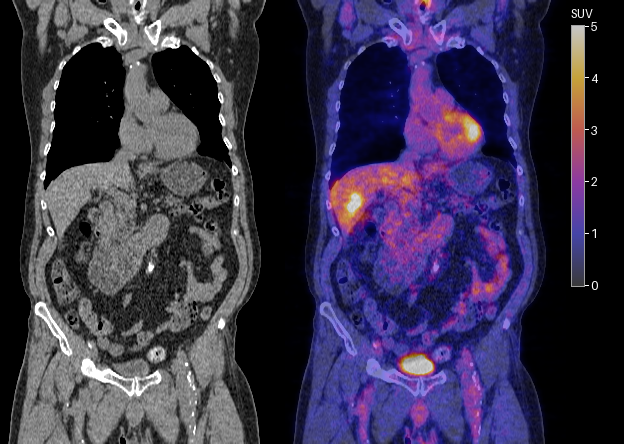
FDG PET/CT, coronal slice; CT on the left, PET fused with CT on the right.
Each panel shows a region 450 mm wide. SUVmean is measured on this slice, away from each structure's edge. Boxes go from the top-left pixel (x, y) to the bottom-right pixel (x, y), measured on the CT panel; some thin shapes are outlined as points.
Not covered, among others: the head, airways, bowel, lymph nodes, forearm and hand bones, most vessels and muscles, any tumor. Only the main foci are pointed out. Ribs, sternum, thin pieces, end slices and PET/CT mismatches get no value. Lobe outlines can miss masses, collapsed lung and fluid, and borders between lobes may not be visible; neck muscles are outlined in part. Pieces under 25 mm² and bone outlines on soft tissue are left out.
The plane lies in the middle of the trunk.
Anatomy and uptake:
Urinary bladder: (114, 358) to (148, 376); peak above SUV 5, the top of the scale
Liver: outline (106, 161) (112, 161) (115, 168) (122, 172) (129, 170) (133, 178) (132, 186) (114, 186) (113, 184) (112, 186) (90, 188) (89, 198) (79, 208) (62, 235) (57, 237) (57, 230) (46, 201) (47, 185) (63, 170) (77, 165) (85, 165) (86, 163) (105, 163); SUVmean 2.6
Left lower lobe: (224, 157) to (231, 164)
Right lower lobe: (43, 137) to (115, 186); SUVmean 0.4
Right middle lobe: (52, 107) to (122, 145); SUVmean 0.6
Left upper lobe: (153, 47) to (227, 158); SUVmean 0.4
Right upper lobe: (54, 43) to (123, 115); SUVmean 0.5
Pancreas: (106, 202) to (133, 241) and (164, 193) to (180, 205); SUVmean 1.8
Stomach: (159, 159) to (206, 194); SUVmean 1.1
Myocardium: outline (163, 112) (180, 112) (194, 122) (198, 129) (199, 138) (193, 151) (183, 156) (160, 156) (156, 153) (153, 139) (151, 138) (151, 129) (154, 131) (159, 145) (167, 152) (184, 150) (190, 145) (193, 138) (192, 129) (187, 121) (180, 117) (172, 117) (164, 121) (160, 117); SUVmean 2.5
Right atrium: (116, 109) to (150, 153); SUVmean 1.7
Left ventricle: (151, 116) to (192, 151); SUVmean 3.0
Right ventricle: (146, 129) to (150, 136)
Aorta: (124, 66) to (154, 123); SUVmean 1.9
Left external iliac or femoral artery: (177, 348) to (187, 366)
Left femoral artery: (188, 371) to (194, 389)
Right external iliac artery: (87, 341) to (94, 347)
Left external iliac or femoral vein: (171, 358) to (187, 392); SUVmean 1.5
Right external iliac or femoral vein: (89, 345) to (97, 359)
Inferior vena cava: (113, 146) to (135, 171); SUVmean 1.6
Portal and splenic vein: (99, 187) to (135, 205) and (153, 199) to (159, 203); SUVmean 2.3
Pulmonary artery: (148, 88) to (168, 110); SUVmean 1.9
Right gluteus minimus: (40, 320) to (51, 347)
Left iliopsoas: (188, 322) to (219, 385); SUVmean 0.8
Right iliopsoas: outline (54, 317) (60, 318) (73, 332) (80, 335) (86, 345) (88, 355) (81, 357) (75, 364) (71, 359) (71, 354) (73, 353) (71, 345) (57, 325) and (56, 375) to (72, 400); SUVmean 0.9
Left pubic bone: (136, 371) to (160, 396); SUVmean 1.3
Left ilium: (217, 318) to (224, 329)
Right acetabulum and pubic bone: outline (84, 358) (91, 360) (98, 369) (110, 369) (120, 377) (132, 378) (133, 392) (131, 396) (109, 381) (101, 381) (95, 377) (85, 376) (81, 370) (81, 363); SUVmean 1.4
Right ilium: outline (38, 302) (44, 302) (50, 316) (63, 333) (70, 348) (70, 355) (62, 351) (59, 346) (59, 339) (53, 334) (45, 320) (36, 314) (35, 305); SUVmean 0.9
Left clavicle: (145, 21) to (160, 46); SUVmean 1.5
Right clavicle: (104, 19) to (125, 44); SUVmean 1.0
Right ribs: (96, 37) to (110, 46) and (73, 47) to (79, 53) and (59, 62) to (64, 68) and (54, 81) to (58, 89) and (51, 101) to (54, 111) and (50, 122) to (54, 132) and (45, 144) to (49, 153) and (40, 170) to (44, 179) and (40, 200) to (44, 207) and (46, 227) to (53, 235)
Left ribs: (164, 37) to (179, 48) and (192, 47) to (198, 55) and (206, 60) to (212, 68) and (214, 75) to (219, 81) and (217, 94) to (222, 102) and (218, 114) to (224, 125) and (224, 139) to (231, 147) and (232, 165) to (236, 173) and (235, 195) to (238, 205)
Focal uptake in the lower neck, near the midline, at (137, 0) to (143, 1): peak SUV 4.1 in this picture.
Further areas of uptake in the abdomen or pelvis: (60, 193) to (75, 216); peak above SUV 5, the top of the scale.